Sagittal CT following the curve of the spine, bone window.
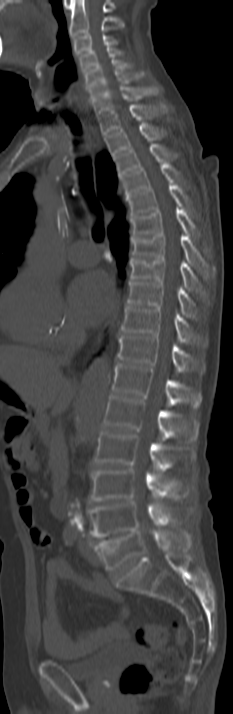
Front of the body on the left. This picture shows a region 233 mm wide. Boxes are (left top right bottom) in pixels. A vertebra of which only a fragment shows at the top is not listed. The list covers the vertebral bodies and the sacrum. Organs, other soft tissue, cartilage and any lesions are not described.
C2 at (69 0 89 35) (cut by the top edge). The C3 vertebra is at (73 36 91 51). The C4 vertebra is at (79 53 96 68). C5: (86 69 102 83). The C6 vertebra is at (89 81 107 96). C7 at (93 96 111 111). T1: (98 114 119 131). T2 at (105 132 129 152). The T3 vertebra is at (115 152 138 172). T4: (123 171 149 191). The T5 vertebra is at (128 191 157 213). T6 at (134 213 161 233). The T7 vertebra is at (135 237 164 257). T8: (132 261 164 280). T9: (129 282 163 305). T10 at (123 309 160 334). T11 at (120 339 158 362). T12: (113 366 152 395). The L1 vertebra is at (105 396 144 428). L2 at (96 433 138 464). The L3 vertebra is at (93 471 133 500). The L4 vertebra is at (90 504 137 536). L5: (96 532 143 569). The sacrum and coccyx are at (115 552 215 692).